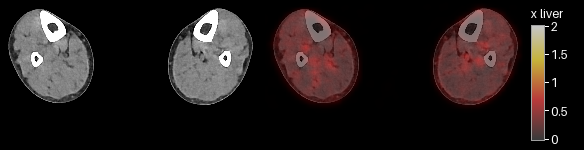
18F-FDG PET/CT, transverse slice; left: CT; right: fused PET/CT.
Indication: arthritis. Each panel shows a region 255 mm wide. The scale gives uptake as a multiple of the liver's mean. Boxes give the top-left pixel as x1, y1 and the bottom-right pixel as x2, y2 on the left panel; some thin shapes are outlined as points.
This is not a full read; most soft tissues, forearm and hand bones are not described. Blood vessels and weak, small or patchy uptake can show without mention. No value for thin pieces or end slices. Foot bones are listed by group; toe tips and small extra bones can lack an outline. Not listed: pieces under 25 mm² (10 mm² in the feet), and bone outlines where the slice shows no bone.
The slice passes through the lower legs.
Left fibula: x1=219 y1=50 x2=230 y2=68. Right fibula at x1=30 y1=52 x2=41 y2=68. Left tibia, x1=193 y1=10 x2=218 y2=43, mean uptake 0.1 times the liver's. The right tibia is at x1=39 y1=10 x2=64 y2=41, mean uptake 0.1 times the liver's.